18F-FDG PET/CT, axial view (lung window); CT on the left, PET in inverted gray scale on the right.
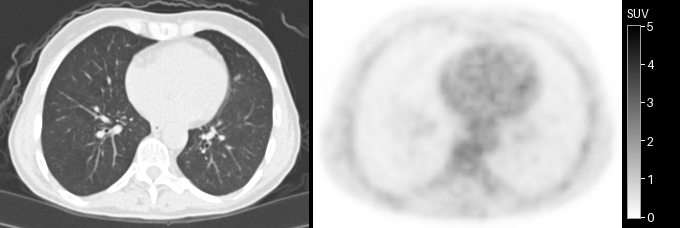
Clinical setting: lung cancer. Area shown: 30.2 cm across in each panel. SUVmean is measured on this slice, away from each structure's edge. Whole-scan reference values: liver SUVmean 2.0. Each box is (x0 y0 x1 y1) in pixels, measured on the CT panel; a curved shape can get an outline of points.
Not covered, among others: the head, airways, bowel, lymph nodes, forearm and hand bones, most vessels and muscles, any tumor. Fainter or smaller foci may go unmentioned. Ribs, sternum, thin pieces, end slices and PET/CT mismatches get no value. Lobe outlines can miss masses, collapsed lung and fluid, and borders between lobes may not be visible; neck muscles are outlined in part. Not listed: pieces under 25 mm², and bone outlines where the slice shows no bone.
Chest.
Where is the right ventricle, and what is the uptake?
At (149 42 206 87); mean SUV 1.5, below the liver.
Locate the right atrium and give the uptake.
At (123 62 168 112); mean SUV 1.5, below the liver.
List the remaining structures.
Left ribs: (261 62 276 85) and (274 106 279 125) and (266 140 274 162) and (235 171 260 198) and (176 177 219 201)
Lower lobe of the left lung: (177 91 273 195); mean SUV 0.5, well below the liver
Right paraspinal muscles: (112 186 148 205); mean SUV 0.8
Vertebrae (parts of two levels): (137 139 182 192) and (149 186 156 201); mean SUV 2.0
Left ventricle: (172 66 220 113); mean SUV 1.6, below the liver
Left atrium: (149 97 199 121); mean SUV 1.6, below the liver
Upper lobe of the left lung: outline 204,29 219,31 247,49 262,68 271,90 257,90 221,108 231,88 231,74 215,46 194,35; mean SUV 0.3, well below the liver
Aorta: (161 123 186 148); mean SUV 1.7, similar to the liver
Lower lobe of the right lung: (41 86 150 196); mean SUV 0.5, well below the liver
Middle lobe of the right lung: (49 26 156 104); mean SUV 0.3, well below the liver
Right ribs: (41 56 60 92) and (34 117 40 139) and (37 154 48 179) and (107 163 137 191) and (61 191 86 204)
Heart muscle: outline 206,56 225,63 230,74 230,87 219,110 210,118 201,118 200,114 220,95 220,71 214,65 206,65 193,78 171,90 171,85 187,66; mean SUV 1.5, below the liver
Left paraspinal muscles: (158 188 199 209); mean SUV 0.8